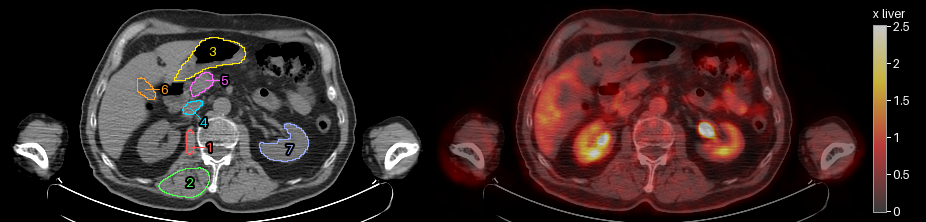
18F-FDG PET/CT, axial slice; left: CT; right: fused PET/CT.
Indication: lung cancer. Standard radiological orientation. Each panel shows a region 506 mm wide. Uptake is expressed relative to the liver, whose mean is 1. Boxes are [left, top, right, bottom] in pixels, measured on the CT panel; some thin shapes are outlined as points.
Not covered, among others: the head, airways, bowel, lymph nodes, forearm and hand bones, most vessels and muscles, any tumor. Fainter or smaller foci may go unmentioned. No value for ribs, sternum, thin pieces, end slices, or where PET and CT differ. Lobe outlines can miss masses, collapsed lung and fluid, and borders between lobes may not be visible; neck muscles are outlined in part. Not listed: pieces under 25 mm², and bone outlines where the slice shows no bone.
Abdomen.
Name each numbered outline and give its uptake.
1: right psoas muscle
2: right paraspinal muscles, about 0.4 x liver
3: stomach with its contents, about 0.2 x liver
4: IVC
5: pancreas, about 0.7 x liver
6: gallbladder, about 0.7 x liver
7: left kidney, about 1.1 x liver
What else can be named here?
Right kidney: [137, 120, 180, 161]; about 1.5 x liver
Liver: outline 197,40 198,44 182,61 173,78 164,77 152,85 144,77 136,78 136,91 144,97 148,115 144,122 132,130 120,156 112,158 101,145 97,123 101,100 112,75 133,57 142,52 153,51 163,43; mean uptake on this slice 0.7 times the whole liver's mean
Aorta: [213, 97, 230, 114]; about 0.8 x liver
Left paraspinal muscles: [220, 166, 272, 200]; about 0.4 x liver
Left psoas muscle: [240, 128, 248, 154]
Left humerus: [385, 142, 417, 168]; about 0.2 x liver
Right humerus: [17, 142, 47, 167]; about 0.2 x liver
Vertebra: [197, 117, 237, 149] and outline 202,153 215,161 229,156 228,164 222,164 217,171 214,191 210,191 208,188 213,180 213,167 211,164 204,162 201,157; about 0.6 x liver
Right ribs: [98, 83, 103, 94] and [91, 114, 95, 126] and [102, 154, 111, 166] and [137, 179, 148, 182]
Left ribs: [328, 87, 335, 99] and [338, 112, 343, 122] and [325, 153, 335, 165] and [289, 179, 300, 183]
On PET there is increased uptake at [263, 123, 277, 137], in or next to the left kidney (peak above the display maximum of 2.5 x liver). On PET there is increased uptake at [152, 148, 163, 157] and [161, 134, 171, 145], in or next to the right kidney (highest among them: peak above the display maximum of 2.5 x liver).